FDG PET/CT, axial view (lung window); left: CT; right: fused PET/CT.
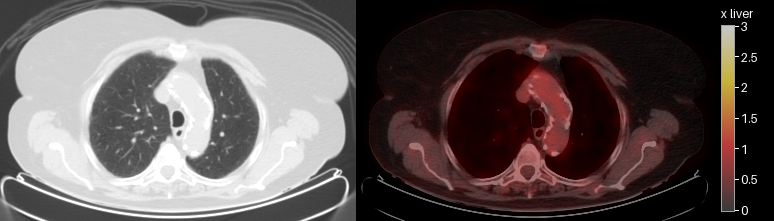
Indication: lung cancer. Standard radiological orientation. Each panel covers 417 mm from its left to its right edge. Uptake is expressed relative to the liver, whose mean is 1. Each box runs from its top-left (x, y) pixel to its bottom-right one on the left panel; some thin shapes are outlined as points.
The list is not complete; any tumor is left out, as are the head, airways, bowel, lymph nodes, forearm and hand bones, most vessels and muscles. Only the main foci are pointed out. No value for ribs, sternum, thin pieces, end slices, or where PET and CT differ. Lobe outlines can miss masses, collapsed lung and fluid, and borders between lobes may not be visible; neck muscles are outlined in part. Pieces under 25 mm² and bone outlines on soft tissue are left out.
The slice passes through the chest.
[{"structure": "left upper lobe", "location": "(186, 58) to (259, 178)", "uptake": "mean uptake 0.2 times the liver's"}, {"structure": "right upper lobe", "location": "(88, 52) to (176, 177)", "uptake": "mean uptake 0.2 times the liver's"}, {"structure": "aorta", "location": "(184, 103) to (209, 151) and (172, 74) to (197, 101)", "uptake": "mean uptake 0.7 times the liver's"}, {"structure": "left deep back muscles", "location": "(173, 182) to (198, 194)"}, {"structure": "right deep back muscles", "location": "(137, 182) to (164, 195)", "uptake": "mean uptake 0.4 times the liver's"}, {"structure": "left scapula", "location": "outline (291, 141) (295, 142) (295, 144) (286, 146) (283, 149) (281, 161) (263, 179) (263, 188) (237, 188) (243, 184) (255, 184) (279, 161) (283, 144)"}, {"structure": "right scapula", "location": "outline (55, 142) (62, 146) (64, 158) (68, 166) (78, 176) (86, 179) (92, 188) (67, 168) (63, 161) (62, 153) (58, 149) (50, 147) (50, 144)"}, {"structure": "sternum", "location": "(169, 44) to (186, 59)"}, {"structure": "vertebrae (parts of two levels)", "location": "(166, 145) to (178, 160) and outline (163, 148) (172, 153) (178, 161) (178, 169) (190, 177) (193, 184) (179, 178) (169, 181) (176, 170) (171, 164) (162, 165) (158, 171) (166, 181) (155, 179) (145, 185) (140, 184) (142, 179) (155, 170) (156, 159)"}, {"structure": "right ribs", "location": "(86, 78) to (102, 114) and (85, 144) to (97, 168) and outline (153, 163) (152, 170) (139, 182) (115, 184) (120, 179) (128, 179) (142, 174)"}, {"structure": "left ribs", "location": "(257, 100) to (264, 125) and (249, 144) to (261, 165) and outline (182, 160) (190, 171) (202, 178) (210, 180) (229, 179) (229, 181) (222, 185) (206, 184) (198, 181) (182, 170)"}]